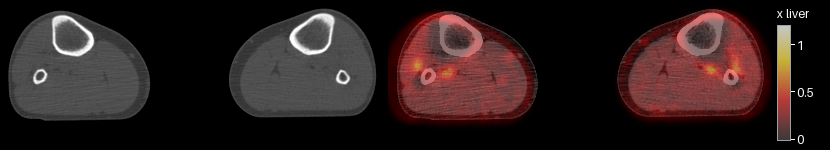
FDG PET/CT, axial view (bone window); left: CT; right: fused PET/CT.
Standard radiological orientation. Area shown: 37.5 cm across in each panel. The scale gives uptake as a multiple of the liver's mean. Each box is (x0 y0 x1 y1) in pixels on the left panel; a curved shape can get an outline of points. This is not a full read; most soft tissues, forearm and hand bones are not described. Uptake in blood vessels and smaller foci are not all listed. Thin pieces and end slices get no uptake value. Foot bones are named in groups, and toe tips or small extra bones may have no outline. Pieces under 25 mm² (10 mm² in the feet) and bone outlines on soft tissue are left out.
The slice passes through the lower legs.
| Structure | Location | Uptake |
|---|---|---|
| left fibula | (335 69 350 84) | - |
| right fibula | (32 68 47 84) | - |
| left tibia | (289 12 335 55) | mean uptake 0.1 times the liver's |
| right tibia | (51 14 94 57) | mean uptake 0.1 times the liver's |